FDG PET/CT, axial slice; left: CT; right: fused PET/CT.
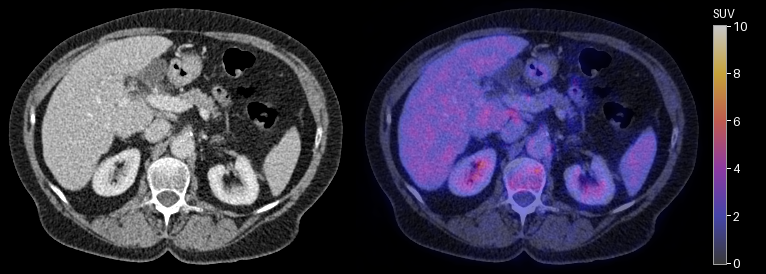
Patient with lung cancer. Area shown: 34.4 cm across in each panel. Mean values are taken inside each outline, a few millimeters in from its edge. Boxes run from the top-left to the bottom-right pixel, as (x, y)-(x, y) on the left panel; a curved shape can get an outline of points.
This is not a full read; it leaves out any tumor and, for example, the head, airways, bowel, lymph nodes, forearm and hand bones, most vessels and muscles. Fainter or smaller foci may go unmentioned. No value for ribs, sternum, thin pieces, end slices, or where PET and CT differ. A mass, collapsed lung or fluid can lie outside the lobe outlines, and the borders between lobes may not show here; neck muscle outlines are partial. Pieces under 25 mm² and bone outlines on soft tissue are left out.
The slice passes through the abdomen.
Outlined structures:
Left adrenal gland: (210, 136)-(220, 143)
Gallbladder: (140, 59)-(165, 81); SUVmean 1.1
Left kidney: (207, 155)-(259, 204); SUVmean 2.6
Right kidney: (92, 148)-(140, 195); SUVmean 3.0
Liver: (41, 36)-(171, 189); SUVmean 2.8
Pancreas: (181, 88)-(217, 115); SUVmean 1.9
Spleen: (263, 128)-(300, 195); SUVmean 2.7
Stomach: (169, 54)-(202, 84); SUVmean 2.0
Aorta: (170, 135)-(194, 157); SUVmean 2.2
Inferior vena cava: (144, 119)-(169, 141); SUVmean 2.2
Portal and splenic vein: (146, 93)-(191, 112) and (198, 107)-(208, 118) and (120, 98)-(128, 104); SUVmean 1.9
Left deep back muscles: (172, 211)-(232, 247); SUVmean 0.9
Right deep back muscles: (96, 211)-(160, 244); SUVmean 0.8
Right psoas: (140, 179)-(145, 194)
Vertebra: (146, 158)-(199, 224); SUVmean 3.3
Right rib: (50, 184)-(66, 201)
Left ribs: (315, 128)-(320, 144) and (258, 201)-(279, 210)
Increased uptake in or close to the right kidney lies at (114, 160)-(130, 180); peak SUV 5.0 in this picture.